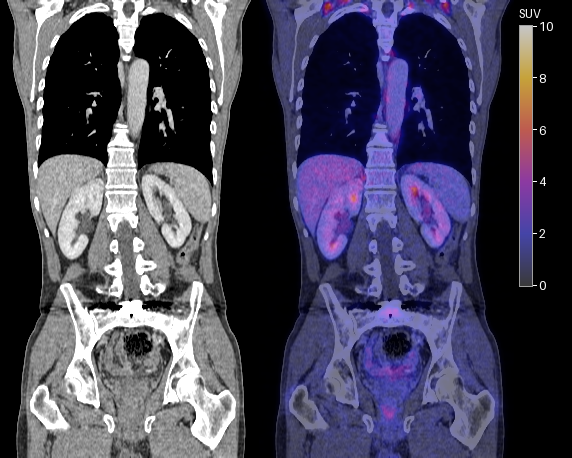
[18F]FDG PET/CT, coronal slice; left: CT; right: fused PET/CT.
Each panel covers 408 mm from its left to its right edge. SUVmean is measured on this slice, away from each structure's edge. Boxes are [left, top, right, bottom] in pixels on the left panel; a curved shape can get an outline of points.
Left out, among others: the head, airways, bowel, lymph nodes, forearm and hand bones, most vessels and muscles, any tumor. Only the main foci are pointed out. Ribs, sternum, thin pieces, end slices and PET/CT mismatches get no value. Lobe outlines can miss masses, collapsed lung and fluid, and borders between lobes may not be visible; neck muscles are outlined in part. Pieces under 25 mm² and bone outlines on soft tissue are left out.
The plane lies in the back part of the trunk.
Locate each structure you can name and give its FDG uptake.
On this slice:
Right adrenal gland: [101, 171, 103, 175]
Left kidney: [141, 175, 190, 247]; SUVmean 2.9
Right kidney: [57, 178, 103, 258]; SUVmean 3.1
Liver: [38, 156, 101, 234]; SUVmean 3.0
Left lower lobe: [138, 84, 211, 183] and [150, 79, 159, 89] and [152, 99, 156, 104]; SUVmean 0.6
Right lower lobe: [38, 73, 119, 164]; SUVmean 0.8
Left upper lobe: [134, 13, 209, 97]; SUVmean 0.6
Right upper lobe: [45, 13, 118, 87]; SUVmean 0.6
Spleen: [163, 163, 210, 222]; SUVmean 2.1
Stomach: [148, 163, 165, 174]
Aorta: [127, 58, 148, 138]; SUVmean 2.2
Pulmonary artery: [157, 88, 166, 102]
Left gluteus medius: [199, 293, 233, 386]; SUVmean 1.0
Right gluteus medius: [31, 291, 67, 386]; SUVmean 0.8
Left gluteus minimus: outline 195,328 199,330 204,358 218,381 218,388 213,388 209,384 207,377 204,376 198,365 192,344; SUVmean 1.2
Right gluteus minimus: outline 70,332 72,334 72,356 60,378 52,384 45,384 46,379 54,371 57,362 64,356; SUVmean 1.2
Left psoas: outline 139,199 163,242 167,259 166,273 164,273 159,259 152,251 142,230; SUVmean 1.1
Left iliacus: [179, 293, 187, 312]
Right psoas: [89, 210, 106, 266]; SUVmean 1.1
Right iliacus: [78, 291, 81, 297]
Left ilium and acetabulum: [163, 282, 203, 403]; SUVmean 1.0
Left inferior pubic (ischiopubic) ramus: [144, 415, 154, 433]
Right ilium and acetabulum: [59, 283, 98, 406]; SUVmean 0.9
Right inferior pubic (ischiopubic) ramus: [104, 415, 113, 431]
Sacrum: [91, 302, 168, 335]; SUVmean 1.9
Left clavicle: [182, 0, 186, 1]
Left femur: [176, 375, 234, 448]; SUVmean 0.6
Right femur: [30, 385, 67, 429] and [65, 377, 80, 395]; SUVmean 0.5
Left humerus: [215, 0, 228, 5]
Left scapula: outline 205,0 214,0 218,4 222,4 223,6 225,6 225,10 223,13 221,21 221,25 222,26 221,28 222,32 221,34 221,44 222,45 222,53 223,54 223,80 222,81 222,100 220,104 218,102 218,98 221,91 221,83 223,75 220,63 220,56 218,52 218,47 215,37 214,26 212,21 210,20 209,15 207,14 204,8 and [192, 0, 198, 5]; SUVmean 1.0
Right scapula: outline 39,0 63,1 60,10 53,12 39,26 33,68 33,98 31,100 33,60 37,33 35,9 39,5; SUVmean 1.1
Vertebrae (parts of 13 levels): [113, 0, 124, 5] and [131, 0, 143, 5] and [113, 6, 142, 25] and [118, 26, 135, 42] and [120, 43, 133, 52] and [117, 124, 124, 127] and [108, 130, 131, 145] and [108, 148, 134, 166] and [106, 169, 136, 187] and [106, 191, 136, 211] and [108, 212, 137, 232] and [133, 237, 142, 251] and [109, 240, 117, 252] and [136, 255, 154, 273] and [106, 259, 121, 275] and [141, 276, 163, 296] and [96, 278, 122, 296]; SUVmean 1.9
Right ribs: outline 95,4 105,4 108,8 107,10 91,10 90,12 85,12 76,18 74,22 69,22 76,11 79,9 91,8 and [114, 21, 115, 25] and [50, 36, 58, 48] and [43, 56, 48, 68] and [39, 81, 44, 91] and [37, 98, 42, 110] and [38, 116, 42, 129] and [36, 135, 40, 149] and [33, 161, 36, 177] and [34, 197, 38, 209] and [45, 229, 47, 236]
Left ribs: [142, 8, 152, 12] and [176, 15, 190, 29] and [199, 39, 206, 50] and [207, 58, 212, 68] and [210, 81, 214, 91] and [210, 101, 215, 113] and [210, 122, 215, 134] and [210, 143, 213, 157] and [212, 169, 215, 183] and [212, 203, 215, 215] and [204, 233, 208, 239]
On PET there is increased uptake at [151, 186, 158, 196], in or next to the left kidney (peak SUV 5.8 in this picture). On PET there is increased uptake at [71, 244, 76, 249] and [91, 193, 97, 202], in or next to the right kidney (highest among them: peak SUV 6.0 in this picture).
There is a focus of increased uptake in the lower neck, right of the midline, next to the right scapula (peak SUV 6.4 in this picture), at [64, 2, 72, 12]. There is a focus of increased uptake in the lower neck, left of the midline (peak SUV 5.6 in this picture), at [182, 2, 189, 10]. A focus of increased uptake lies in the lower neck, right of the midline, at [81, 0, 89, 3]; peak SUV 5.1 in this picture. Focal uptake in the lower neck, left of the midline, next to a left rib, at [149, 4, 152, 7]: peak SUV 4.9 in this picture.